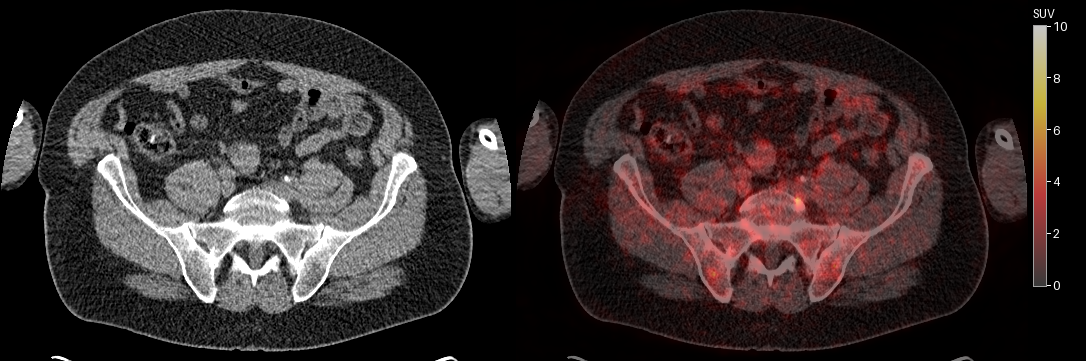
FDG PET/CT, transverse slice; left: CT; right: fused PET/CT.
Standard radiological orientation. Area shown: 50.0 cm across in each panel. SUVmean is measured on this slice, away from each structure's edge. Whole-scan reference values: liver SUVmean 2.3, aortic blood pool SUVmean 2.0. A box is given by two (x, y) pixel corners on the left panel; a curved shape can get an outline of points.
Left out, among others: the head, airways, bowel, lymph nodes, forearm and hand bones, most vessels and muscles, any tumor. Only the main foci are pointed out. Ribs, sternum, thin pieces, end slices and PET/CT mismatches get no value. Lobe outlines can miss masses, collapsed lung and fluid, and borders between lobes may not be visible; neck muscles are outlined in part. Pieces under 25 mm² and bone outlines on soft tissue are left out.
Pelvis.
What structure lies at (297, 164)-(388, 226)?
Left iliopsoas, SUVmean about 1.2.
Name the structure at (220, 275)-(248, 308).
Right deep back muscles, SUVmean about 0.8.
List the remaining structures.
Left iliac artery: (304, 158)-(319, 169)
Right gluteus maximus: (121, 272)-(185, 299); SUVmean about 0.5
Vertebra: (224, 189)-(288, 209); SUVmean about 1.9
Right ilium: outline (109, 153) (119, 157) (131, 199) (147, 217) (166, 227) (188, 223) (194, 242) (207, 253) (214, 266) (216, 293) (211, 302) (200, 299) (189, 285) (169, 241) (127, 208) (101, 174) (98, 163); SUVmean about 1.9
Right iliac artery: (218, 166)-(234, 179)
Right iliopsoas: (126, 163)-(219, 223); SUVmean about 1.4
Right iliac vein: (221, 180)-(234, 196)
Left gluteus medius: (335, 180)-(424, 274); SUVmean about 0.8
Left deep back muscles: (260, 275)-(288, 309); SUVmean about 0.9
Right gluteus medius: (91, 186)-(176, 272); SUVmean about 0.9
Left gluteus maximus: (326, 267)-(399, 300); SUVmean about 0.5
Sacrum: (189, 217)-(322, 272) and outline (235, 257) (240, 258) (251, 270) (259, 270) (276, 257) (277, 271) (271, 269) (264, 272) (256, 278) (254, 285) (248, 274) (232, 269); SUVmean about 2.0
Left iliac vein: (268, 181)-(296, 200); SUVmean about 2.1, similar to the liver
Left ilium: outline (398, 152) (413, 158) (416, 168) (400, 183) (390, 211) (340, 247) (327, 276) (311, 296) (295, 300) (292, 287) (304, 253) (321, 239) (324, 227) (350, 230) (374, 216) (385, 199) (392, 158); SUVmean about 2.0